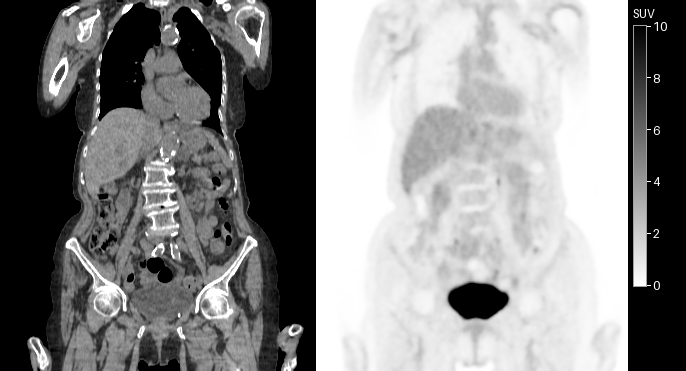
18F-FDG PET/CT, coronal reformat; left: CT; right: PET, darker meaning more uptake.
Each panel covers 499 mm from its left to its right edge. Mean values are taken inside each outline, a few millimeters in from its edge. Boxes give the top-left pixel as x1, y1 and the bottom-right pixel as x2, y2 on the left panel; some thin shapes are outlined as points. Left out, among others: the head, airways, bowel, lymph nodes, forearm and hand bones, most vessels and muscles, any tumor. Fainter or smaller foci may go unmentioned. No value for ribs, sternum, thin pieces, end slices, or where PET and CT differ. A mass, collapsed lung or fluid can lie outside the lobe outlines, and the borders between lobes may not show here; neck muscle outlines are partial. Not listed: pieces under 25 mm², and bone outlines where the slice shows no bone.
The plane lies in the middle of the trunk.
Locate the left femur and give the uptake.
At x1=201 y1=294 x2=232 y2=319 and x1=236 y1=367 x2=238 y2=370; SUVmean 0.6.
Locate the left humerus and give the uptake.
At x1=235 y1=5 x2=263 y2=55; SUVmean 0.4.
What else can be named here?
Right adrenal gland: x1=136 y1=155 x2=142 y2=161
Left upper lobe: x1=172 y1=7 x2=221 y2=112; SUVmean 0.6, well below the liver
Left atrium: x1=158 y1=79 x2=184 y2=106
Stomach: x1=182 y1=128 x2=205 y2=148; SUVmean 2.6, below the liver
Left iliac artery: x1=169 y1=239 x2=182 y2=261; SUVmean 2.5, below the liver
Left inferior pubic (ischiopubic) ramus: x1=177 y1=325 x2=183 y2=338
Vertebrae (parts of five levels): x1=154 y1=2 x2=165 y2=6 and x1=153 y1=160 x2=164 y2=164 and x1=143 y1=167 x2=173 y2=185 and x1=143 y1=190 x2=174 y2=208 and x1=147 y1=207 x2=177 y2=229; SUVmean 1.9
Liver: x1=84 y1=107 x2=161 y2=198; SUVmean 3.2
Right middle lobe: x1=100 y1=74 x2=142 y2=97; SUVmean 0.7, well below the liver
Left external iliac vein: x1=196 y1=281 x2=201 y2=289
Left adrenal gland: x1=178 y1=155 x2=182 y2=159
Pulmonary artery: x1=154 y1=53 x2=179 y2=71; SUVmean 2.6, below the liver
Right gluteus medius: x1=63 y1=260 x2=72 y2=287; SUVmean 0.7
Right upper lobe: x1=100 y1=4 x2=159 y2=78; SUVmean 0.5, well below the liver
Left scapula: x1=222 y1=2 x2=229 y2=11 and x1=247 y1=0 x2=253 y2=4
Right inferior pubic (ischiopubic) ramus: x1=138 y1=325 x2=143 y2=337
Aorta: x1=160 y1=132 x2=177 y2=157 and x1=162 y1=30 x2=176 y2=43; SUVmean 2.8, similar to the liver
Right external iliac vein: x1=121 y1=269 x2=125 y2=277
Right scapula: x1=77 y1=11 x2=98 y2=41 and x1=63 y1=5 x2=77 y2=15; SUVmean 1.1
Right ilium and acetabulum: outline 71,237 76,239 79,250 96,272 104,280 111,281 120,288 125,295 125,310 123,310 121,302 111,294 95,293 91,274 82,265 74,251 66,247 66,243; SUVmean 1.1
Left clavicle: x1=216 y1=0 x2=229 y2=4
Left lower lobe: x1=202 y1=113 x2=221 y2=133
Spleen: outline 197,128 212,134 213,138 217,139 231,164 229,168 216,154 207,135
Myocardium: outline 188,86 203,88 210,100 210,112 205,119 200,120 197,124 182,122 174,113 174,109 187,120 196,120 205,112 205,98 202,93 196,89 187,89; SUVmean 1.6, below the liver
Left gluteus medius: x1=245 y1=251 x2=259 y2=296; SUVmean 0.8
Inferior vena cava: x1=141 y1=130 x2=153 y2=154 and x1=146 y1=111 x2=158 y2=127; SUVmean 2.9, similar to the liver
Right atrium: x1=140 y1=84 x2=168 y2=115; SUVmean 2.8, similar to the liver
Right gluteus minimus: x1=71 y1=253 x2=87 y2=294; SUVmean 0.8
Pancreas: x1=192 y1=153 x2=206 y2=163
Right common iliac artery: x1=152 y1=243 x2=163 y2=254
Left ribs: x1=191 y1=11 x2=201 y2=22 and x1=211 y1=37 x2=214 y2=43 and x1=221 y1=56 x2=224 y2=66 and x1=222 y1=72 x2=224 y2=80 and x1=222 y1=84 x2=225 y2=94 and x1=221 y1=95 x2=223 y2=104 and x1=218 y1=111 x2=221 y2=120 and x1=222 y1=130 x2=226 y2=140 and x1=230 y1=151 x2=232 y2=159 and x1=233 y1=179 x2=236 y2=189
Left ventricle: x1=175 y1=90 x2=204 y2=119; SUVmean 2.7, below the liver
Left gluteus minimus: x1=232 y1=262 x2=245 y2=298; SUVmean 0.8
Left iliopsoas: outline 178,190 187,209 196,240 207,267 223,264 242,246 239,256 233,265 208,284 205,284 202,274 182,236 179,202 176,198 and x1=221 y1=322 x2=229 y2=333; SUVmean 1.0
Right humerus: x1=49 y1=58 x2=67 y2=96; SUVmean 0.7
Urinary bladder: x1=132 y1=285 x2=192 y2=317; peak above SUV 10, the top of the scale
Right lower lobe: x1=98 y1=93 x2=140 y2=119; SUVmean 0.6, well below the liver
Right ribs: x1=122 y1=4 x2=131 y2=15 and x1=107 y1=32 x2=111 y2=38 and x1=99 y1=55 x2=101 y2=61 and x1=96 y1=70 x2=99 y2=76 and x1=96 y1=84 x2=98 y2=90 and x1=97 y1=97 x2=99 y2=103 and x1=96 y1=109 x2=98 y2=117 and x1=91 y1=127 x2=95 y2=134 and x1=83 y1=146 x2=86 y2=155 and x1=80 y1=172 x2=82 y2=184
Right iliopsoas: outline 136,207 139,215 136,233 120,269 118,280 116,284 112,284 97,272 88,261 86,255 100,264 112,266 115,263 116,253 126,235 and x1=87 y1=315 x2=101 y2=330; SUVmean 1.0
Right iliac vein: x1=148 y1=237 x2=156 y2=243
Right femur: x1=93 y1=290 x2=119 y2=315; SUVmean 0.6
Left ilium and acetabulum: outline 247,236 252,237 256,241 256,245 253,245 247,251 235,272 227,281 228,293 226,296 210,294 200,302 195,312 197,295 205,285 220,278 235,263 243,250; SUVmean 1.2